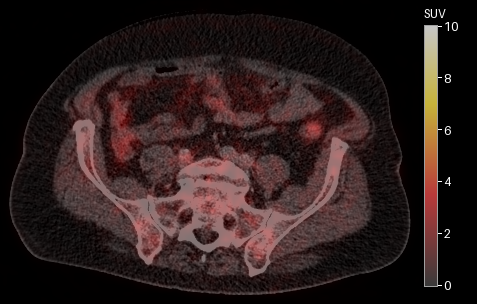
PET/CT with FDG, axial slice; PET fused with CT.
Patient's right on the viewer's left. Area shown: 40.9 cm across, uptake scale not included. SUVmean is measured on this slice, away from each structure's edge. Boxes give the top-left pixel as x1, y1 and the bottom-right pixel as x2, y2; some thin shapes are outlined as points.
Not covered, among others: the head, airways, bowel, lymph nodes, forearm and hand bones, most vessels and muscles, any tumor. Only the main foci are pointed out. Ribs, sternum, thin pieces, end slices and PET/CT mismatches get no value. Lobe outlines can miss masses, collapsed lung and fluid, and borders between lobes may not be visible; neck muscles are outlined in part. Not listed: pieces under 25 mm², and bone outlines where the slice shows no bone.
Pelvis.
| Structure | Location | Uptake |
|---|---|---|
| left iliac artery | x1=242 y1=154 x2=253 y2=167 | - |
| right iliac artery | x1=179 y1=149 x2=189 y2=156 | - |
| left iliac vein | x1=220 y1=146 x2=244 y2=168 | mean SUV 1.0 |
| right iliac vein | x1=177 y1=154 x2=190 y2=167 | - |
| left paraspinal muscles | x1=210 y1=251 x2=241 y2=275 | mean SUV 0.6 |
| right paraspinal muscles | x1=162 y1=243 x2=196 y2=270 | mean SUV 0.5 |
| left gluteus maximus | x1=274 y1=254 x2=319 y2=273 | mean SUV 0.4 |
| right gluteus maximus | x1=103 y1=242 x2=132 y2=256 | - |
| left gluteus medius | outline 350,163 361,168 366,182 367,216 364,222 350,232 301,252 279,255 277,248 286,237 342,196 | mean SUV 0.7 |
| right gluteus medius | outline 59,156 72,160 88,188 132,223 135,230 132,238 119,238 101,225 80,218 57,199 53,176 | mean SUV 0.6 |
| left iliacus muscle | x1=277 y1=143 x2=330 y2=210 | mean SUV 0.8 |
| left psoas muscle | x1=256 y1=156 x2=289 y2=190 | mean SUV 0.9 |
| right psoas muscle | x1=140 y1=145 x2=175 y2=179 | mean SUV 0.7 |
| right iliacus muscle | outline 96,145 101,148 108,177 136,179 144,185 145,192 128,196 109,187 94,159 | mean SUV 0.6 |
| left iliac bone | outline 333,137 347,145 339,162 332,195 276,242 269,254 269,264 262,272 250,275 243,256 246,243 265,229 274,211 299,213 319,195 330,173 | mean SUV 1.3 |
| right iliac bone | outline 85,119 92,120 95,125 93,162 102,182 122,199 148,197 148,215 162,233 161,249 148,264 137,250 139,236 128,214 83,172 73,126 | mean SUV 1.4 |
| sacrum | x1=149 y1=179 x2=269 y2=252 | mean SUV 1.3 |
| vertebra | x1=186 y1=157 x2=240 y2=176 | mean SUV 1.7 |